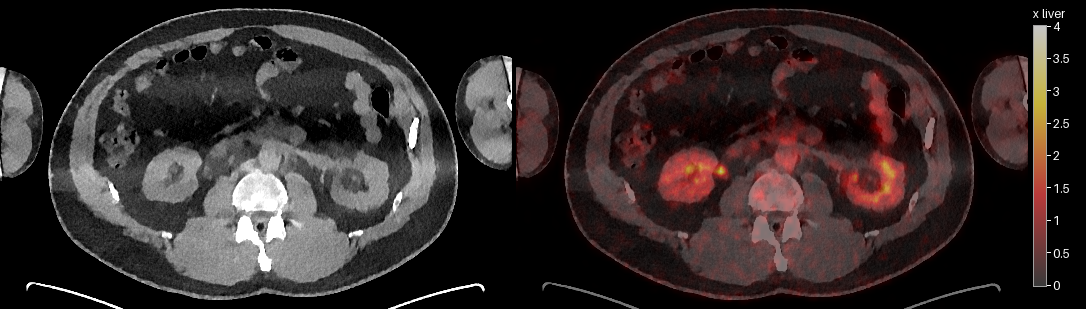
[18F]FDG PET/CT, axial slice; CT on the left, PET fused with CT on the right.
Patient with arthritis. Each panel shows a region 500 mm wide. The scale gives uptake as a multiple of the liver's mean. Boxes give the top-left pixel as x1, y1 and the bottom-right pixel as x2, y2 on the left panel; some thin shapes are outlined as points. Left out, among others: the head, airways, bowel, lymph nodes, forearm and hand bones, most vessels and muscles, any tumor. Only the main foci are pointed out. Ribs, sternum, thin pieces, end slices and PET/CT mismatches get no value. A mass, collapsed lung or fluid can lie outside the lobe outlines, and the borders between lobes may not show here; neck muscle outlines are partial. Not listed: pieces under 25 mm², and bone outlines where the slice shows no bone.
Abdominal level.
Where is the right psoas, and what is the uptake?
At x1=204 y1=178 x2=231 y2=217; mean uptake 0.3 times the liver's.
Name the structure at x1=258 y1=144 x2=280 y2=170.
Aorta, mean uptake 1.0 times the liver's.
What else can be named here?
Left ribs: x1=409 y1=132 x2=416 y2=148 and x1=392 y1=192 x2=400 y2=211 and x1=349 y1=230 x2=362 y2=237
Right ribs: x1=109 y1=184 x2=117 y2=200 and x1=161 y1=232 x2=171 y2=237
Left psoas: x1=286 y1=175 x2=314 y2=217; mean uptake 0.3 times the liver's
Inferior vena cava: x1=235 y1=142 x2=250 y2=157
Left kidney: x1=332 y1=154 x2=389 y2=209; mean uptake 1.5 times the liver's
Right deep back muscles: x1=174 y1=230 x2=256 y2=281; mean uptake 0.2 times the liver's
Vertebrae (parts of two levels): x1=235 y1=172 x2=304 y2=242 and x1=245 y1=226 x2=254 y2=239 and x1=269 y1=226 x2=275 y2=237 and x1=258 y1=249 x2=271 y2=269; mean uptake 0.6 times the liver's
Left deep back muscles: x1=272 y1=229 x2=345 y2=278; mean uptake 0.2 times the liver's
Right kidney: x1=143 y1=148 x2=200 y2=200; mean uptake 1.2 times the liver's
Increased uptake in or close to the left kidney lies at x1=366 y1=161 x2=377 y2=177 and x1=366 y1=184 x2=373 y2=192; brightest of these: peak uptake 2.5 times the liver's mean. On PET there is increased uptake at x1=169 y1=165 x2=177 y2=173, x1=181 y1=164 x2=186 y2=169 and x1=200 y1=167 x2=208 y2=174, in or next to the right kidney (brightest of these: peak uptake 3.4 times the liver's mean).